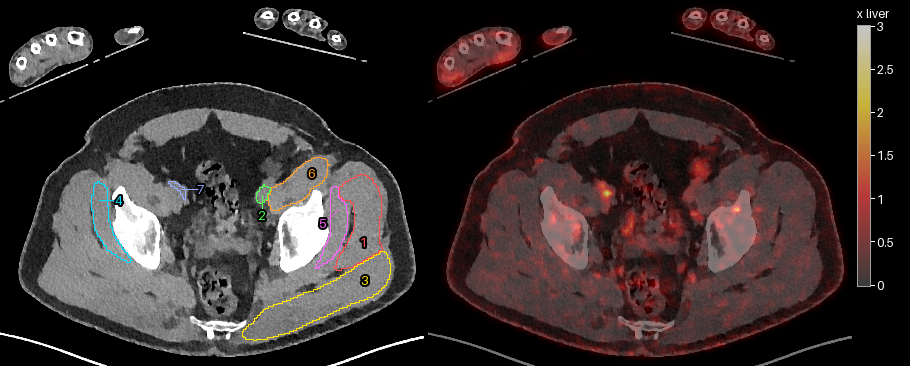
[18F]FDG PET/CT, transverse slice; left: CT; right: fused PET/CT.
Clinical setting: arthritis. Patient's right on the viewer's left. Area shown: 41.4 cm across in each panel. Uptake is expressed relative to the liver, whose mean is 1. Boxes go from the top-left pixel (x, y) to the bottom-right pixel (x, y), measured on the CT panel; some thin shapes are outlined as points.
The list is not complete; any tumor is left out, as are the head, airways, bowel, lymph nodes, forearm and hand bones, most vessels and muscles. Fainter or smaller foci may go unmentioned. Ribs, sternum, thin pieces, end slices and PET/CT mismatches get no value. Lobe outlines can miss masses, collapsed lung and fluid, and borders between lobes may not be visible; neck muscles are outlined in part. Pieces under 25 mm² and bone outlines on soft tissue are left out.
The slice passes through the pelvis.
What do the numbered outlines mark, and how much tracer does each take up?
1: left gluteus medius, mean uptake 0.2 times the liver's
2: left external iliac vein
3: left gluteus maximus, mean uptake 0.2 times the liver's
4: right gluteus minimus, mean uptake 0.2 times the liver's
5: left gluteus minimus, mean uptake 0.2 times the liver's
6: left iliopsoas, mean uptake 0.2 times the liver's
7: right external iliac artery
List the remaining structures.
Left external iliac artery: (263, 177) to (275, 186)
Right external iliac vein: (168, 186) to (185, 213)
Right gluteus maximus: outline (56, 251) (67, 255) (86, 274) (122, 291) (170, 304) (192, 326) (192, 334) (185, 339) (163, 337) (53, 293) (46, 287) (45, 275); mean uptake 0.2 times the liver's
Right gluteus medius: (57, 183) to (104, 271); mean uptake 0.2 times the liver's
Right iliopsoas: (111, 164) to (167, 213); mean uptake 0.2 times the liver's
Left ilium and acetabulum: (278, 190) to (328, 271); mean uptake 0.3 times the liver's
Right ilium and acetabulum: (112, 188) to (159, 268); mean uptake 0.4 times the liver's
Coccyx or lowest sacrum: outline (191, 317) (203, 323) (219, 322) (235, 325) (243, 323) (243, 325) (233, 331) (212, 330) (213, 338) (211, 339) (207, 338) (206, 329) (192, 322)